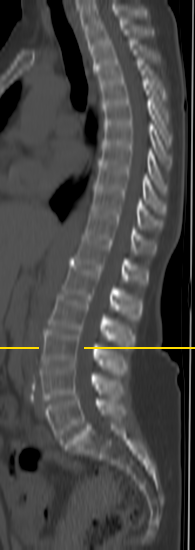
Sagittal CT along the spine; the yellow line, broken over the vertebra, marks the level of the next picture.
The line crosses the L3 vertebral body.
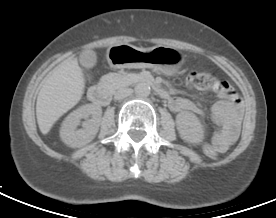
Axial CT, soft-tissue window.
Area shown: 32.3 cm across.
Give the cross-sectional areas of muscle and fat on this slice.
Visceral fat: 66 cm²
Skeletal muscle: 106 cm², mean density 13 HU
Subcutaneous fat: 190 cm², mean density -95 HU